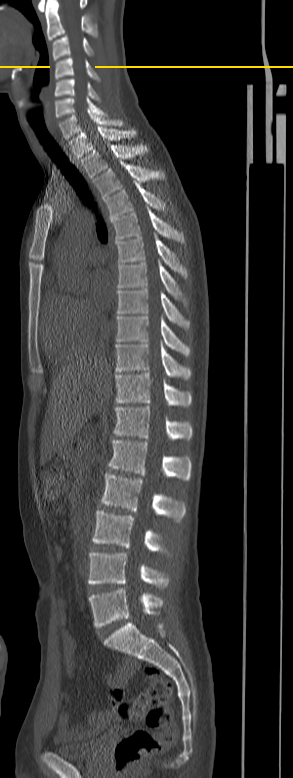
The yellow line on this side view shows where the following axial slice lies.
The line crosses the C4 vertebral body.
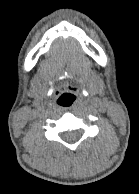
Transverse CT slice, soft-tissue window.
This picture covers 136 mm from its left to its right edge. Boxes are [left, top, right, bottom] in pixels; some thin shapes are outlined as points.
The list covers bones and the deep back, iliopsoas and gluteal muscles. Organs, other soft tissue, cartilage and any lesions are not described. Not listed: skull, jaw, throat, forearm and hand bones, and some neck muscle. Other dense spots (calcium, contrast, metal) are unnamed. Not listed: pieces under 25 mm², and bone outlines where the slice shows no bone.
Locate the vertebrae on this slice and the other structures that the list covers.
Anatomy:
C4 vertebra: outline 66,113 80,119 84,125 57,133 70,145 84,135 86,128 97,128 95,135 87,136 74,150 55,139 48,139 44,134 47,120 59,120